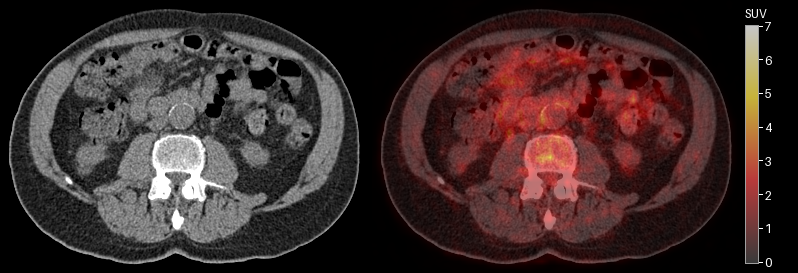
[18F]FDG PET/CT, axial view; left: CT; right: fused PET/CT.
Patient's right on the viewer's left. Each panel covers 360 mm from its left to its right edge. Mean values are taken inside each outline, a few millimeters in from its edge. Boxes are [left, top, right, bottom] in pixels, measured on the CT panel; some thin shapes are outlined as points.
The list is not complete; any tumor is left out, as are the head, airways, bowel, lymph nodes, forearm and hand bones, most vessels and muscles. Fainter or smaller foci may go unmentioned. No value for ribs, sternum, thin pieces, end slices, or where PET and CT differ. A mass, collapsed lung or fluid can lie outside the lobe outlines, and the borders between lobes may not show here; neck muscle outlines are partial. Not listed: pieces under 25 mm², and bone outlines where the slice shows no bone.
Abdomen.
The left kidney is at [241, 141, 268, 165]. Right kidney: [76, 147, 103, 165]. Aorta [169, 106, 194, 128]: SUVmean 2.0. Inferior vena cava at [149, 115, 166, 129]. Left deep back muscles [186, 194, 246, 240]: SUVmean 0.8. Right deep back muscles, [101, 192, 168, 240], SUVmean 0.8. The left psoas is at [204, 138, 235, 183], SUVmean 1.0. The right psoas is at [119, 134, 152, 177], SUVmean 1.2. Vertebrae (parts of two levels) [149, 135, 225, 200] and [159, 184, 169, 197] and [183, 186, 192, 197] and [172, 210, 182, 228]: SUVmean 2.7.